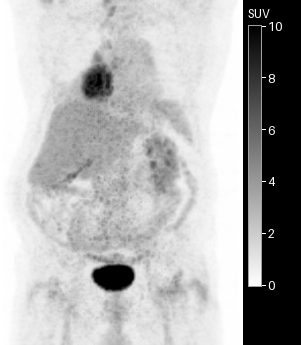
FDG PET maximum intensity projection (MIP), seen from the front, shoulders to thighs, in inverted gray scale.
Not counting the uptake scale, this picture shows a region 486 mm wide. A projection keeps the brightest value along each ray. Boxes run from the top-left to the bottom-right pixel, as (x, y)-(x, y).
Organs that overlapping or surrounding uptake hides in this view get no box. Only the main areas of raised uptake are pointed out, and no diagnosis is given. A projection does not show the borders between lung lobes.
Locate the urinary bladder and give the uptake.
At (90, 262)-(135, 293); peak above SUV 10, the top of the scale.
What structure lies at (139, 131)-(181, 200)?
Left kidney, peak SUV 6.4 in this picture.
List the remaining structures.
Liver: (23, 94)-(152, 191); projected value about SUV 3.4
Spleen: (145, 100)-(195, 146); projected value about SUV 2.4
Increased uptake in the chest, right of the midline covers (79, 60)-(118, 104) (peak above SUV 10, the top of the scale). A focus of increased uptake lies in the chest, right of the midline, at (93, 52)-(103, 63); peak SUV 5.3 in this picture. Focal uptake in the lower neck, right of the midline, at (107, 5)-(115, 17): peak SUV 4.7 in this picture.
Further increased uptake at (101, 257)-(114, 263) (peak SUV 5.3 in this picture) lies outside the named organs, though on this projection it may overlap them. There is also increased uptake at (66, 166)-(82, 182), (83, 158)-(93, 170) and (50, 184)-(59, 189) on this projection (brightest of these: peak SUV 6.5 in this picture).